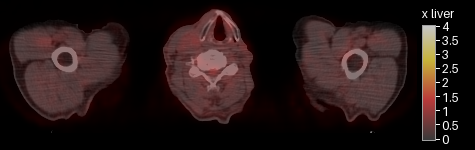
18F-FDG PET/CT, transverse slice; fused image.
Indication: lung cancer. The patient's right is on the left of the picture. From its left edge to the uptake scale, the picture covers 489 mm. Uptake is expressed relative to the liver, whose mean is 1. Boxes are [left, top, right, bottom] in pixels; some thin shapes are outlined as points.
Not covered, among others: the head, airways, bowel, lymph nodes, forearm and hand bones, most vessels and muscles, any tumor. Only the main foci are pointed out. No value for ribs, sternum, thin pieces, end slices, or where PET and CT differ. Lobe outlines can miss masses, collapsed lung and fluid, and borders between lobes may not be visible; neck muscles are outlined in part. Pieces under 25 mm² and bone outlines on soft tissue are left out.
Level of the middle cervical spine.
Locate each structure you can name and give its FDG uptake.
[{"structure": "left humerus", "location": "[342, 48, 367, 78]", "uptake": "mean uptake 0.3 times the liver's"}, {"structure": "right humerus", "location": "[52, 47, 76, 71]", "uptake": "mean uptake 0.3 times the liver's"}, {"structure": "cervical vertebrae (parts of two levels)", "location": "[198, 50, 224, 69] and [223, 63, 236, 71] and outline 191,69 196,69 211,79 225,71 236,71 233,74 223,74 215,82 217,88 208,89 207,87 210,83 205,77 201,74 191,76 189,74"}]